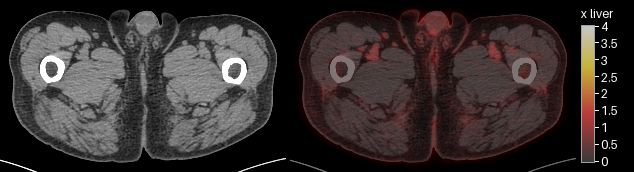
FDG PET/CT, transverse slice; CT on the left, PET fused with CT on the right.
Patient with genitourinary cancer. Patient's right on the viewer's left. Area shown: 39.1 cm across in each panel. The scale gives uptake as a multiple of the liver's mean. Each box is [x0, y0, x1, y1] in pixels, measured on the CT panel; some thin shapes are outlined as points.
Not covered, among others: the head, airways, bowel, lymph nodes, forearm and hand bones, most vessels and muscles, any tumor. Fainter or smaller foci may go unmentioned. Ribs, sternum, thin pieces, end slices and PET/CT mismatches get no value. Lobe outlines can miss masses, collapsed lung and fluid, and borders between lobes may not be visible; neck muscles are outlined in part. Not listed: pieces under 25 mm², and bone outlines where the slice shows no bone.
Level of the upper thighs, below the pelvic bones.
Outlined structures:
Left gluteus maximus: [171, 97, 253, 147]; mean uptake 0.2 times the liver's
Right gluteus maximus: [35, 99, 115, 152]; mean uptake 0.2 times the liver's
Left femur: [222, 57, 246, 83]; mean uptake 0.3 times the liver's
Right femur: [40, 55, 64, 82]; mean uptake 0.2 times the liver's